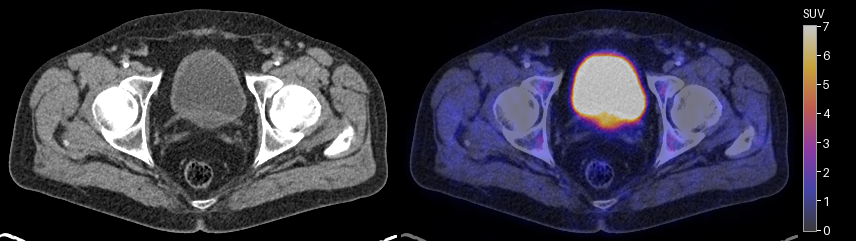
[18F]FDG PET/CT, transverse slice; CT on the left, PET fused with CT on the right.
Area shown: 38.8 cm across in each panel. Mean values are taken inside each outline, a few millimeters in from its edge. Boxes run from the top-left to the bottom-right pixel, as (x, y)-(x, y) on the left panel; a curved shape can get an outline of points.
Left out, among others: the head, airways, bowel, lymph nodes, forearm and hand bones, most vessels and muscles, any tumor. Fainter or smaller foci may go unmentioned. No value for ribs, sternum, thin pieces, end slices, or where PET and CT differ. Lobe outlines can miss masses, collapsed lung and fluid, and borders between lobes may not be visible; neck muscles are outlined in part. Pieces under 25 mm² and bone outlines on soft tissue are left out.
Pelvis.
On this slice:
Urinary bladder: (171, 50)-(245, 127); peak over SUV 7, where the scale ends
Left femoral artery: (274, 54)-(282, 64)
Right external iliac or femoral artery: (122, 59)-(128, 66)
Left femoral vein: (262, 60)-(273, 72)
Right external iliac or femoral vein: (129, 60)-(144, 72)
Left gluteus maximus: (231, 153)-(372, 209); SUVmean about 0.7
Right gluteus maximus: outline (46, 154) (80, 165) (96, 163) (144, 177) (167, 188) (175, 197) (175, 207) (162, 209) (108, 187) (52, 178) (40, 170) (40, 160); SUVmean about 0.7
Right gluteus medius: (34, 100)-(71, 153); SUVmean about 1.0
Right gluteus minimus: outline (71, 102) (74, 121) (86, 133) (96, 137) (101, 146) (85, 146) (66, 135) (63, 120); SUVmean about 1.0
Left iliopsoas: (279, 57)-(319, 81); SUVmean about 0.8
Right iliopsoas: (80, 57)-(121, 81); SUVmean about 0.8
Left hip bone around the acetabulum: outline (246, 74) (273, 76) (281, 80) (281, 90) (274, 96) (280, 90) (277, 89) (268, 97) (265, 109) (268, 113) (271, 111) (280, 127) (302, 134) (293, 146) (258, 166) (254, 162) (262, 146) (262, 116) (256, 96) (246, 82); SUVmean about 1.3
Right hip bone around the acetabulum: (103, 73)-(161, 162); SUVmean about 1.1
Coccyx or lowest sacrum: (192, 199)-(213, 209)
Left femur: (270, 85)-(320, 132) and (326, 126)-(354, 155); SUVmean about 0.4
Right femur: (92, 86)-(137, 131); SUVmean about 0.5